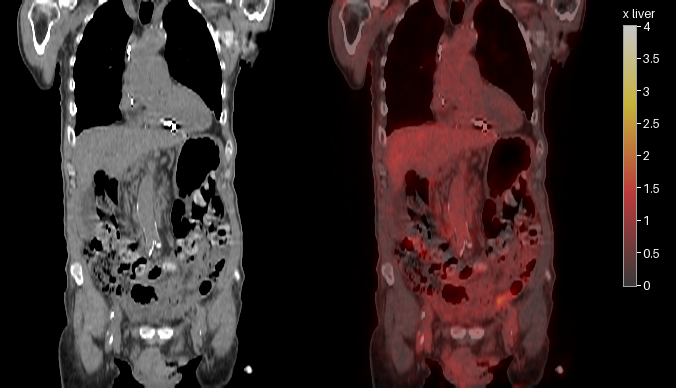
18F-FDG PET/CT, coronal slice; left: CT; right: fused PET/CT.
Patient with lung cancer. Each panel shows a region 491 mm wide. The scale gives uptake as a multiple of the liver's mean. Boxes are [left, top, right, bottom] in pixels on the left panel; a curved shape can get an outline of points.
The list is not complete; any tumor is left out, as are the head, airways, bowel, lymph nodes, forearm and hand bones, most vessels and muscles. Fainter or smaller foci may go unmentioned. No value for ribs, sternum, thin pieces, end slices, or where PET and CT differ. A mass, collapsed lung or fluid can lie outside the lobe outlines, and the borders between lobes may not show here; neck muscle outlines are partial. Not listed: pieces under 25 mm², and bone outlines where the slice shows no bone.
The plane lies in the front part of the trunk.
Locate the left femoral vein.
At [191, 319, 198, 340].
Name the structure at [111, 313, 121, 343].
Right external iliac or femoral vein, about 0.8 x liver.
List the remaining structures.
Right atrium: [119, 88, 140, 118]; about 0.7 x liver
Upper lobe of the left lung: [163, 0, 220, 118]; about 0.2 x liver
Right iliopsoas muscle: [82, 285, 107, 337]; about 0.4 x liver
Left humerus: [240, 0, 268, 21]; about 0.2 x liver
Liver: [74, 125, 182, 196] and [79, 222, 85, 237]; mean uptake on this slice 1.0 times the whole liver's mean
Left scapula: [226, 0, 231, 2]
Pulmonary artery: [149, 56, 170, 93]; about 0.7 x liver
Upper lobe of the right lung: [74, 0, 131, 90]; about 0.2 x liver
Middle lobe of the right lung: [75, 84, 120, 127]; about 0.2 x liver
Left iliopsoas muscle: [209, 291, 228, 328]
Stomach with its contents: [174, 138, 220, 190]; about 0.2 x liver
Aorta: [125, 28, 165, 102] and [137, 172, 157, 237]; about 0.8 x liver
Right ribs: [99, 0, 107, 5] and [85, 16, 92, 24] and [77, 34, 81, 43] and [70, 56, 74, 65] and [70, 78, 74, 90] and [70, 103, 76, 115] and [68, 128, 74, 143]
Pancreas: [169, 156, 172, 165]
Heart muscle: [160, 88, 211, 130]; about 0.6 x liver
Right common iliac artery: [146, 241, 153, 252]
Lower lobe of the right lung: [76, 125, 80, 134]
Left external iliac or femoral artery: [197, 307, 206, 337]
Right ventricle: [138, 106, 185, 130]; about 0.8 x liver
Right external iliac or femoral artery: [110, 307, 117, 318]
Left pubic bone near the pubic tubercle: [158, 329, 172, 337]
Left ribs: [189, 0, 200, 12] and [207, 22, 211, 30] and [215, 44, 219, 52] and [220, 63, 224, 68] and [221, 84, 225, 96] and [220, 110, 225, 124] and [226, 141, 231, 152]
Left common iliac artery: [154, 238, 160, 246]
Right pubic bone near the pubic tubercle: [140, 329, 153, 337]
Portal or splenic vein: [160, 156, 165, 162]
Right femoral artery: [106, 332, 111, 346]
Left ventricle: [177, 94, 207, 127]; about 0.6 x liver
Right iliac bone: [70, 263, 82, 284]; about 0.4 x liver
Gallbladder: [80, 188, 94, 218]; about 0.5 x liver
Right scapula: [59, 0, 76, 8]
Right humerus: [29, 0, 59, 55]; about 0.2 x liver